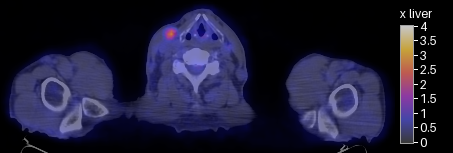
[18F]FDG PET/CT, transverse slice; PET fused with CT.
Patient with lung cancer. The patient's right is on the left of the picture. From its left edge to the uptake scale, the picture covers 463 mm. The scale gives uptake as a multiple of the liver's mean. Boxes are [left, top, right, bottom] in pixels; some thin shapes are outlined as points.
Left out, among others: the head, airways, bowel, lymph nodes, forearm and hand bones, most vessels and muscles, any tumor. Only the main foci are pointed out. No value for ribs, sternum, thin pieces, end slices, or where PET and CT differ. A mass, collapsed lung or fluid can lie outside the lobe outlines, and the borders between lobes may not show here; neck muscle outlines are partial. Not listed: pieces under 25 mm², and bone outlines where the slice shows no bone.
Level of the middle cervical spine.
[{"structure": "left deep back muscles (part)", "location": "[206, 93, 215, 102]"}, {"structure": "right deep back muscles (part)", "location": "[175, 93, 185, 103]"}, {"structure": "left clavicle", "location": "[305, 111, 316, 125]"}, {"structure": "right clavicle", "location": "[82, 98, 106, 115]", "uptake": "mean uptake 0.3 times the liver's"}, {"structure": "left humerus", "location": "[328, 84, 357, 117]", "uptake": "mean uptake 0.5 times the liver's"}, {"structure": "right humerus", "location": "[41, 77, 71, 113]", "uptake": "mean uptake 0.4 times the liver's"}, {"structure": "left scapula", "location": "[317, 108, 336, 136]", "uptake": "mean uptake 0.3 times the liver's"}, {"structure": "right scapula", "location": "[60, 103, 81, 132]", "uptake": "mean uptake 0.3 times the liver's"}, {"structure": "cervical vertebrae (parts of two levels)", "location": "[185, 48, 206, 62] and [197, 54, 207, 64] and [183, 55, 194, 64] and outline 174,61 182,63 193,76 200,75 208,64 215,61 218,62 218,71 214,74 208,73 198,84 195,92 186,76 174,72"}]
Focal uptake in the middle of the neck, right of the midline, in front of the spine, at [165, 28, 175, 38]: peak uptake 2.7 times the liver's mean.